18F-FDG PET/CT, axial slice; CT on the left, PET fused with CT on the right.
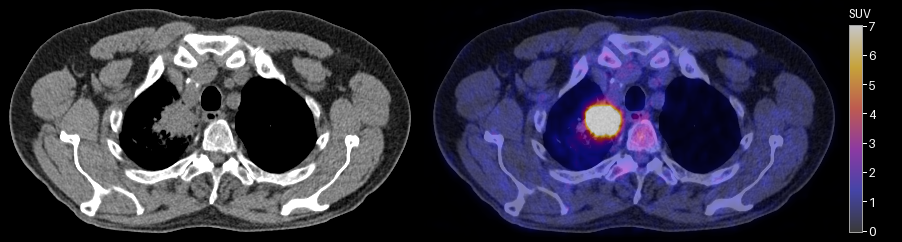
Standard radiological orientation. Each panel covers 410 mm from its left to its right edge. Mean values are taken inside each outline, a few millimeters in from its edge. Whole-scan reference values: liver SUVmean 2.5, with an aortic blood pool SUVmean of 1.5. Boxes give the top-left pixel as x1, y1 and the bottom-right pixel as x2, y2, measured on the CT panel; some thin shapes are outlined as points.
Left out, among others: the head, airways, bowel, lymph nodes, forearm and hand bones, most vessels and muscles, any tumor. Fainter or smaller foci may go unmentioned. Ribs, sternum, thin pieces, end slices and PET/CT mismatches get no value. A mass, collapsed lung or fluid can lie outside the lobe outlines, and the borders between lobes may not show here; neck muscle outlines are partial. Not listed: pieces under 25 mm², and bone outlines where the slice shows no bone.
Chest.
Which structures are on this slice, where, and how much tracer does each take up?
| Structure | Location | Uptake |
|---|---|---|
| left lower lobe | x1=259 y1=165 x2=282 y2=171 | - |
| left upper lobe | x1=236 y1=78 x2=314 y2=171 | SUVmean 0.4, well below the liver |
| right upper lobe | x1=121 y1=81 x2=185 y2=169 and x1=169 y1=139 x2=178 y2=147 | SUVmean 0.9, well below the liver |
| left deep back muscles | x1=219 y1=175 x2=248 y2=203 | SUVmean 0.6 |
| right deep back muscles | x1=176 y1=175 x2=209 y2=201 | SUVmean 0.9 |
| left clavicle | x1=227 y1=48 x2=247 y2=67 | SUVmean 1.8 |
| right clavicle | x1=172 y1=45 x2=196 y2=67 | SUVmean 2.1 |
| left scapula | outline 347,135 355,135 358,143 351,148 346,166 318,196 319,202 328,205 327,208 315,210 299,206 282,213 283,205 290,199 308,197 334,177 346,160 | SUVmean 1.1 |
| right scapula | outline 62,131 78,135 77,157 81,168 105,188 118,186 132,193 143,208 142,213 137,214 131,197 114,189 100,196 94,213 81,209 81,204 92,197 93,188 75,164 73,146 61,139 | SUVmean 1.1 |
| sternum | x1=185 y1=35 x2=238 y2=54 | - |
| vertebrae (parts of two levels) | x1=202 y1=121 x2=235 y2=152 and x1=181 y1=155 x2=212 y2=180 and x1=224 y1=158 x2=252 y2=185 and x1=210 y1=167 x2=229 y2=201 | SUVmean 2.6 |
| right ribs | outline 159,56 161,59 160,75 135,97 136,89 and x1=110 y1=112 x2=121 y2=131 and x1=109 y1=141 x2=121 y2=160 and outline 193,154 192,160 177,176 146,183 127,174 127,170 157,172 167,169 | - |
| left ribs | x1=253 y1=50 x2=285 y2=83 and x1=306 y1=98 x2=318 y2=117 and x1=316 y1=133 x2=328 y2=149 and outline 238,154 262,171 276,175 305,169 309,165 314,165 314,168 306,177 281,185 275,181 254,179 237,157 | - |
Focal uptake in the chest, right of the midline, next to the right upper lobe, at x1=159 y1=101 x2=199 y2=141: peak above SUV 7, the top of the scale.